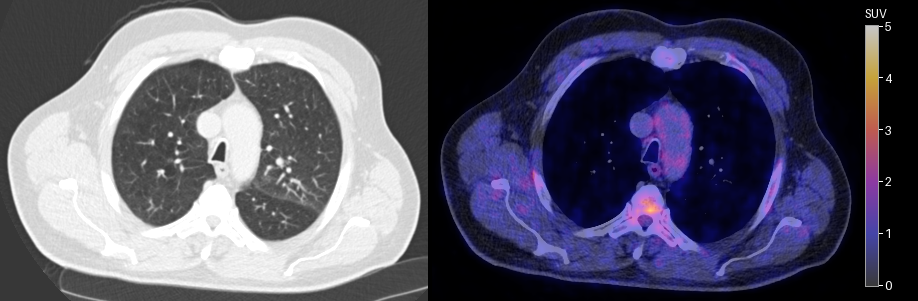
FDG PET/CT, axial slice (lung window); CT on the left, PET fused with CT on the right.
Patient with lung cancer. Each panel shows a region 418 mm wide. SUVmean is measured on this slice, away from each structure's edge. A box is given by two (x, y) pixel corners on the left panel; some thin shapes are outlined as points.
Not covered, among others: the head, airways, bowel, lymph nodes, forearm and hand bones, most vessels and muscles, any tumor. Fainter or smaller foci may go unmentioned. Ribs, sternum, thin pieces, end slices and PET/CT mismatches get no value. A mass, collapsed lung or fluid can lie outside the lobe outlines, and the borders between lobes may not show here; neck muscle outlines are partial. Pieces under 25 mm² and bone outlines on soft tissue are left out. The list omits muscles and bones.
Thoracic level.
On this slice:
- Lower lobe of the left lung: (235, 182)-(321, 241); mean SUV 0.4
- Upper lobe of the left lung: (233, 62)-(341, 210); mean SUV 0.3
- Upper lobe of the right lung: (111, 59)-(234, 226); mean SUV 0.3
- Aorta: (224, 105)-(260, 178); mean SUV 1.3